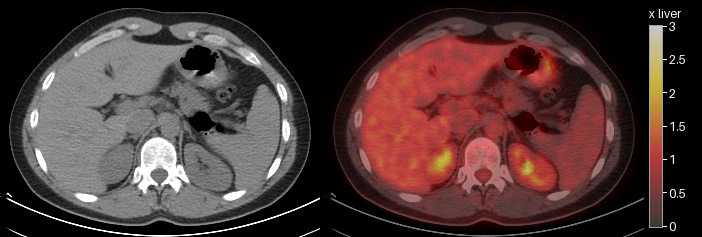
PET/CT with FDG, axial view; left: CT; right: fused PET/CT.
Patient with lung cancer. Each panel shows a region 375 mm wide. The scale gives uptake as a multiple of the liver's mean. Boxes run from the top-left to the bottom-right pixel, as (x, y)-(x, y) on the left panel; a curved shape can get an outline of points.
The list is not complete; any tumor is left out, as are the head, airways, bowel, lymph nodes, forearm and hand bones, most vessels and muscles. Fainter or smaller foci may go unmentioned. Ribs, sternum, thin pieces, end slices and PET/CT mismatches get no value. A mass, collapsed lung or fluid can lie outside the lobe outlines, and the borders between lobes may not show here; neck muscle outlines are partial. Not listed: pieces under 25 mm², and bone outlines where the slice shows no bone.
Abdomen.
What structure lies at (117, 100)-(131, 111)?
Portal and splenic vein.
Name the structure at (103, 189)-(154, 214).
Right deep back muscles, mean uptake 0.3 times the liver's.
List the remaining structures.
Right ribs: (42, 72)-(53, 89) and (31, 110)-(36, 126) and (36, 150)-(45, 171) and (132, 167)-(141, 182) and (75, 193)-(96, 201)
Stomach: (176, 44)-(226, 87); mean uptake 0.6 times the liver's
Left deep back muscles: (164, 189)-(216, 215); mean uptake 0.3 times the liver's
Inferior vena cava: (126, 109)-(153, 134); mean uptake 0.7 times the liver's
Left adrenal gland: (186, 126)-(193, 137)
Aorta: (160, 117)-(179, 137); mean uptake 0.8 times the liver's
Spleen: (209, 85)-(278, 188); mean uptake 0.6 times the liver's
Left ribs: (247, 54)-(258, 63) and (277, 84)-(286, 100) and (283, 121)-(288, 140) and (268, 159)-(280, 177) and (176, 165)-(189, 182) and (223, 191)-(245, 199)
Right adrenal gland: (126, 135)-(138, 140)
Liver: (37, 39)-(190, 192); here 1.1 times the whole liver's mean
Pancreas: (169, 83)-(208, 114); mean uptake 0.6 times the liver's
Left kidney: (185, 144)-(231, 187); mean uptake 1.2 times the liver's
Right kidney: (99, 144)-(132, 183); mean uptake 1.6 times the liver's
Vertebra: (138, 138)-(180, 192); mean uptake 0.8 times the liver's
On PET there is increased uptake at (199, 163)-(207, 172), in or next to the left kidney (peak uptake 2.7 times the liver's mean). On PET there is increased uptake at (114, 153)-(123, 165), in or next to the right kidney (peak uptake 2.2 times the liver's mean).